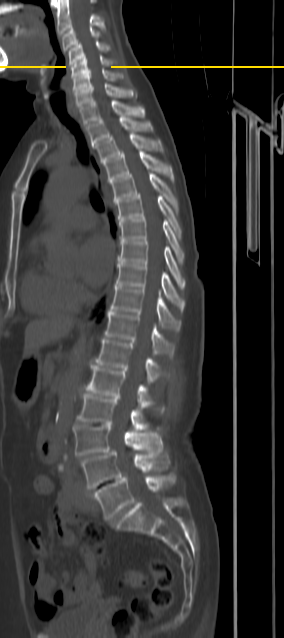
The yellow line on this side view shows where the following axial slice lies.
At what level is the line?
The line runs through the body of C5.
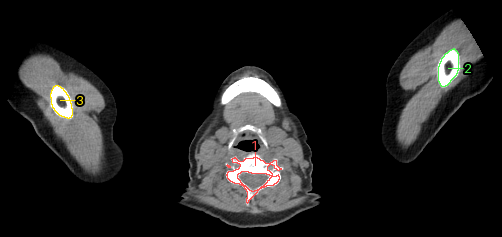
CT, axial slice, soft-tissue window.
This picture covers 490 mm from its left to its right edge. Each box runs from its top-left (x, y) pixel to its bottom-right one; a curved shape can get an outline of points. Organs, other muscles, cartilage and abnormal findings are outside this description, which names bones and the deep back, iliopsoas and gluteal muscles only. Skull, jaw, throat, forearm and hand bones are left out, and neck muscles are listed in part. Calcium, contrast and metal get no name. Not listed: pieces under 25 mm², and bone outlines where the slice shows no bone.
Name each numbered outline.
1: C5 vertebra
2: left humerus
3: right humerus
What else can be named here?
Left deep back muscles (part): (263, 197) to (271, 203)